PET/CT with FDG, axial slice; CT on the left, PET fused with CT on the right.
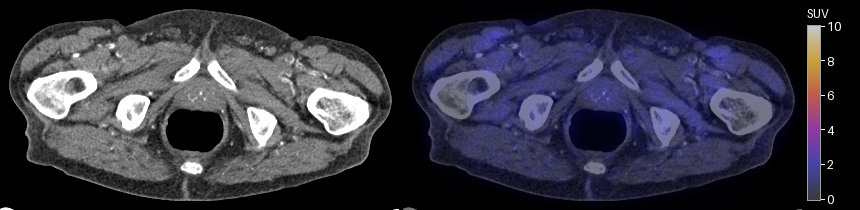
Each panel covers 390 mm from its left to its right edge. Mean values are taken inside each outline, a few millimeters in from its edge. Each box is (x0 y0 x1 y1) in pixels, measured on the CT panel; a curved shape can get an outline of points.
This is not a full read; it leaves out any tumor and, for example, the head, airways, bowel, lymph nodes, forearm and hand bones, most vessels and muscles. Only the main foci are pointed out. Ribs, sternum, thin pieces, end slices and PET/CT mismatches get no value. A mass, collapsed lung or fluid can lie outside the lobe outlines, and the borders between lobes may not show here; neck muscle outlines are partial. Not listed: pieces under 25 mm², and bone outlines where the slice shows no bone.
The slice passes through the pelvis.
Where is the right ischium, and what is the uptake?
At (117 95 148 130); SUVmean about 1.1.
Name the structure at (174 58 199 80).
Right pubic bone, SUVmean about 1.0.
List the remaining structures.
Left iliopsoas: (300 74 319 90); SUVmean about 1.5
Left gluteus maximus: (212 140 345 182); SUVmean about 0.7
Right gluteus maximus: (48 126 167 180); SUVmean about 0.7
Left femur: (307 88 368 134); SUVmean about 0.5
Left pubic bone: (208 60 236 93); SUVmean about 0.9
Right iliopsoas: (80 46 108 68); SUVmean about 1.4
Coccyx or lowest sacrum: (182 161 201 173)
Left ischium: (246 108 276 147); SUVmean about 1.2
Right femur: (28 70 97 118); SUVmean about 0.5